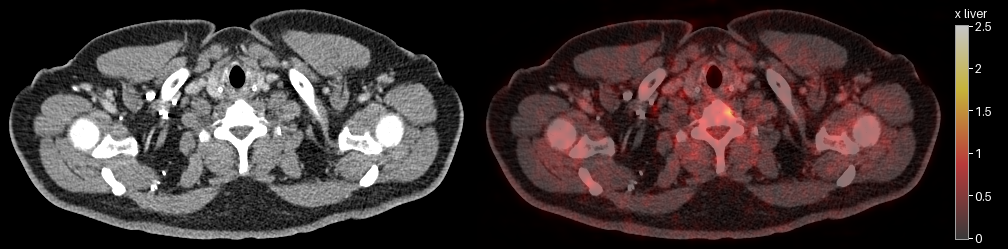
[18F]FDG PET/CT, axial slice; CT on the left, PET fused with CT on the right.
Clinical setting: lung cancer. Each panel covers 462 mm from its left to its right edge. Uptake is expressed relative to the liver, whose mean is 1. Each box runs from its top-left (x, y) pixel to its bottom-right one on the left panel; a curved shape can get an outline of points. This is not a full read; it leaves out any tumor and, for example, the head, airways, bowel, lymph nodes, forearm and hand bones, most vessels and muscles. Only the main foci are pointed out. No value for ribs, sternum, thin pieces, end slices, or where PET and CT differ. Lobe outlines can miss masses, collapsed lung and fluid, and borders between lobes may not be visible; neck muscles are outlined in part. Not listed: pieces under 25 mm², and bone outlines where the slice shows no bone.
Lower neck.
The left thyroid lobe is at (257, 73) to (263, 87). Right thyroid lobe: (207, 75) to (220, 97). Left deep back muscles (part), (250, 139) to (277, 173), mean uptake 0.3 times the liver's. Right deep back muscles (part), (204, 142) to (234, 173), mean uptake 0.5 times the liver's. Left clavicle (290, 69) to (316, 111): mean uptake 0.3 times the liver's. Right clavicle (161, 68) to (188, 102): mean uptake 0.4 times the liver's. The left humerus is at (373, 115) to (403, 147), mean uptake 0.4 times the liver's. The right humerus is at (69, 118) to (101, 151), mean uptake 0.5 times the liver's. The left scapula is at (339, 126) to (385, 154) and (360, 165) to (378, 186), mean uptake 0.5 times the liver's. Right scapula, (88, 133) to (137, 159) and (102, 166) to (125, 194), mean uptake 0.4 times the liver's. Vertebrae (parts of two levels) outline (238, 101) (245, 102) (256, 117) (263, 117) (268, 122) (265, 133) (256, 135) (246, 147) (246, 169) (243, 172) (240, 172) (238, 148) (226, 138) (215, 135) (216, 128) (223, 124) (212, 126) (226, 116) (227, 108) and (275, 128) to (280, 133) and (200, 131) to (208, 140): mean uptake 0.7 times the liver's.